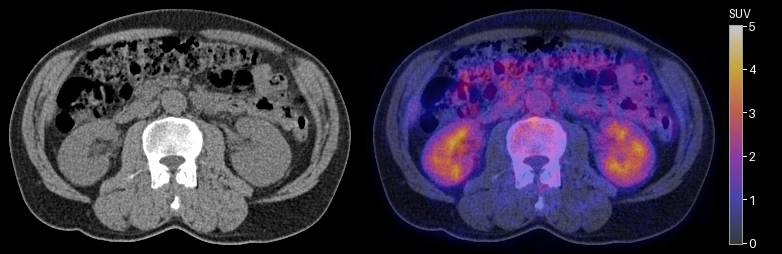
18F-FDG PET/CT, transverse slice; CT on the left, PET fused with CT on the right.
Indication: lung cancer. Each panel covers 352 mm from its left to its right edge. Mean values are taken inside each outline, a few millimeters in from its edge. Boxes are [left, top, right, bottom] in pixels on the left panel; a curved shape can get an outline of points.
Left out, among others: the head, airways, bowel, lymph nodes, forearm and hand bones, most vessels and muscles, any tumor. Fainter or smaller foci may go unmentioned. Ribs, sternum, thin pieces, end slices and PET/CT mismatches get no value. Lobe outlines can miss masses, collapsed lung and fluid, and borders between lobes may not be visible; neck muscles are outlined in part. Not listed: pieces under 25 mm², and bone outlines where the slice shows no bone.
Abdomen.
| Structure | Location | Uptake |
|---|---|---|
| left kidney | [231, 118, 290, 184] | SUVmean about 2.7 |
| right kidney | [59, 119, 115, 184] | SUVmean about 2.7 |
| liver | [45, 99, 55, 118] | - |
| aorta | [160, 90, 186, 114] | SUVmean about 1.7 |
| inferior vena cava | [140, 102, 155, 117] | - |
| left deep back muscles | [184, 178, 243, 228] | SUVmean about 0.6 |
| right deep back muscles | [99, 181, 169, 228] | SUVmean about 0.6 |
| left psoas | [204, 125, 223, 166] | SUVmean about 0.6 |
| right psoas | [122, 124, 143, 169] | SUVmean about 0.6 |
| vertebrae (parts of two levels) | [144, 118, 201, 188] and [159, 172, 169, 184] and [176, 172, 187, 184] and [173, 199, 178, 208] | SUVmean about 1.9 |